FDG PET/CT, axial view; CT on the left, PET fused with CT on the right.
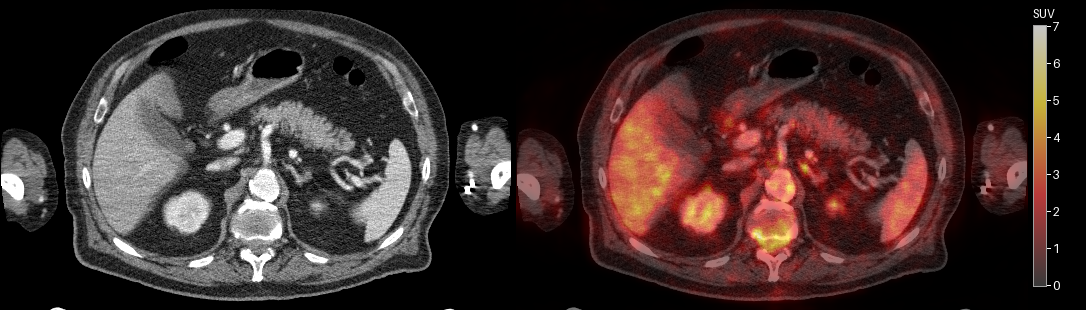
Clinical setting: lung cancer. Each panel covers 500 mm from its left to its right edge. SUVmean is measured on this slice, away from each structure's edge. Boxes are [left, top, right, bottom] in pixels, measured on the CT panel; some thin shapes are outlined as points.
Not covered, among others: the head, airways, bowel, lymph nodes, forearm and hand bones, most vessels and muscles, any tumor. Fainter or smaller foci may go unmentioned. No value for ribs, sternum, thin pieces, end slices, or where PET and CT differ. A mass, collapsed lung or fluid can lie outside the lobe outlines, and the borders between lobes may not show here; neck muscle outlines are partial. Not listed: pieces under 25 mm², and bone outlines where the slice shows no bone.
Abdominal level.
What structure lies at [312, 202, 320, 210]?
Left kidney.
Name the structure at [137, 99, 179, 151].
Gallbladder, mean SUV 1.6.
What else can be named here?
Portal or splenic vein: [217, 129, 243, 150] and [351, 176, 364, 187] and [372, 176, 380, 179]; mean SUV 2.4
Right humerus: [1, 173, 23, 199]; mean SUV 1.0
IVC: [209, 159, 236, 170]
Left adrenal: [284, 165, 311, 185]
Right paraspinal muscles: [186, 259, 250, 281]; mean SUV 0.9
Right ribs: [94, 99, 105, 122] and [83, 168, 90, 187] and [115, 239, 140, 256] and [191, 257, 213, 265]
Aorta: [249, 169, 279, 199]; mean SUV 3.1
Left paraspinal muscles: [264, 256, 339, 282]; mean SUV 0.9
Vertebra: [246, 225, 280, 241] and [243, 253, 270, 281]
Stomach with its contents: [211, 48, 305, 113]; mean SUV 0.4
Liver: [92, 77, 180, 235]; mean SUV 3.1
Right kidney: [164, 191, 208, 233]; mean SUV 3.6
Spleen: [355, 140, 411, 242]; mean SUV 2.4
Left humerus: [491, 161, 510, 188]; mean SUV 1.0
Left ribs: [405, 97, 417, 116] and [423, 160, 428, 181] and [378, 229, 402, 248] and [304, 253, 325, 261]
Pancreas: [252, 102, 354, 153] and [351, 156, 370, 165]; mean SUV 1.5
A focus of increased uptake lies in the abdomen, near the midline, next to the spine, at [238, 231, 246, 240]; SUV up to 6.4 here. Uptake next to a vertebra can come from degenerative change or muscle, though infection, inflammation or a tumor can look alike.